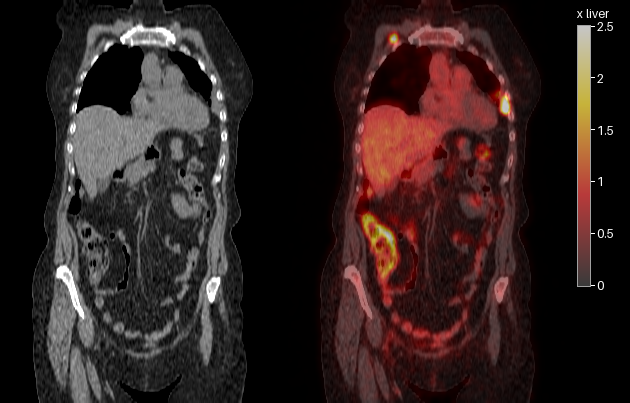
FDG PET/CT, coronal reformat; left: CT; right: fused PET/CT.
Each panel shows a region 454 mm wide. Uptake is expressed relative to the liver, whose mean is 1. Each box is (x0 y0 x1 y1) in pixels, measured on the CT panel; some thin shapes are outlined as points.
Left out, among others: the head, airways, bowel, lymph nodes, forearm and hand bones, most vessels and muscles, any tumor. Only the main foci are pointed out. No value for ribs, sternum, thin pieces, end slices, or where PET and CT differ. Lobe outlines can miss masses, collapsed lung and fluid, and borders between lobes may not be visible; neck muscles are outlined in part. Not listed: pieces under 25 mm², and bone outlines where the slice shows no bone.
The plane lies in the front part of the trunk.
Structures:
Gallbladder: (96 178 110 193)
Liver: (74 106 161 196); mean uptake on this slice 1.0 times the whole liver's mean
Middle lobe of the right lung: (97 75 131 111) and (129 78 137 90) and (85 103 88 105); about 0.2 x liver
Upper lobe of the left lung: outline 170,53 183,53 184,56 189,56 190,59 194,59 197,62 200,71 211,81 210,93 207,90 202,91 207,99 200,90 195,90 185,72 182,71 179,62 174,61; about 0.2 x liver
Upper lobe of the right lung: (97 44 142 80) and (91 66 94 71); about 0.3 x liver
Pancreas: (128 162 154 186); about 0.6 x liver
Stomach with its contents: (132 141 161 171); about 0.5 x liver
Heart muscle: (168 94 208 130); about 0.5 x liver
Right atrium: (130 84 148 115); about 0.6 x liver
Left ventricle: (179 100 203 127); about 0.6 x liver
Right ventricle: (146 78 183 127); about 0.7 x liver
Aorta: (141 53 160 93); about 0.7 x liver
Pulmonary artery: (165 69 181 80)
Right gluteus medius: (49 294 62 333); about 0.2 x liver
Right gluteus minimus: (62 284 73 321)
Left iliopsoas muscle: (201 303 208 327)
Right iliopsoas muscle: (80 300 93 346); about 0.2 x liver
Left iliac bone: (206 278 219 302); about 0.5 x liver
Right iliac bone: outline 60,266 66,266 69,269 74,290 77,294 77,302 82,309 82,318 73,305 67,284 64,283 61,277 57,277 56,272; about 0.6 x liver
Sternum: (129 25 170 46)
Right ribs: (105 41 111 49) and (91 56 97 65) and (81 72 85 80) and (76 87 80 93) and (72 103 75 111) and (71 125 74 133) and (68 144 71 152) and (69 162 73 174)
Left ribs: (182 47 189 55) and (198 62 204 71) and (211 75 215 83) and (217 91 222 99) and (220 112 224 121) and (222 131 226 140) and (220 156 224 165) and (216 175 220 177)
There is a focus of increased uptake in the lower chest or upper abdomen, left of the midline, next to a left rib (peak above the display maximum of 2.5 x liver), at (213 97 221 111). Focal uptake in the chest, right of the midline, next to a right rib, at (101 34 109 43): peak above the display maximum of 2.5 x liver.
There is also increased uptake at (89 228 104 246) (peak above the display maximum of 2.5 x liver), outside the named organs.